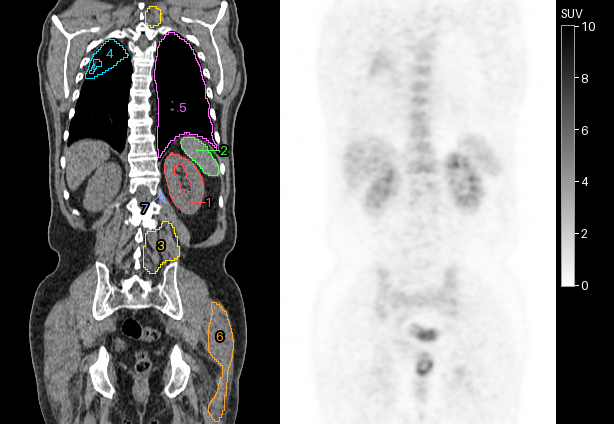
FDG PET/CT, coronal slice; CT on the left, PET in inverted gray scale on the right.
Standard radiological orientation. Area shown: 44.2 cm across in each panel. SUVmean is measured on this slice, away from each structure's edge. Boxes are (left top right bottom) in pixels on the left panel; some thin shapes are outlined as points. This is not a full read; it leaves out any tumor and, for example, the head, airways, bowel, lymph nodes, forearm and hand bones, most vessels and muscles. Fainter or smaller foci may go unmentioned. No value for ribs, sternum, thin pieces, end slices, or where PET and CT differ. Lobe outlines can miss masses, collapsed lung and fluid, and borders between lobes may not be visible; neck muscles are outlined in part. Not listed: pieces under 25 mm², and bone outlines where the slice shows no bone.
The plane lies in the back part of the trunk.
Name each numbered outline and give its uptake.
1: left kidney, mean SUV 2.9, above the liver
2: spleen, mean SUV 1.8, similar to the liver
3: left paraspinal muscles, mean SUV 0.7
4: upper lobe of the right lung, mean SUV 1.3, below the liver
5: lower lobe of the left lung, mean SUV 0.5, well below the liver
6: left gluteus maximus, mean SUV 0.5
7: left psoas muscle
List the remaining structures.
Right kidney: (82 161 120 211); mean SUV 2.8, above the liver
Liver: (65 141 109 190); mean SUV 2.0
Lower lobe of the right lung: (67 56 130 151); mean SUV 0.8, below the liver
Right paraspinal muscles: (96 212 133 277) and (118 9 138 29); mean SUV 0.7
Right gluteus maximus: (44 296 78 423); mean SUV 0.4
Left gluteus medius: (178 266 205 331); mean SUV 0.6
Right gluteus medius: (71 266 95 325); mean SUV 0.6
Left pelvic bone: (165 345 189 397); mean SUV 1.2
Left iliac bone: (162 263 182 318); mean SUV 1.8
Right iliac bone: (93 261 110 320); mean SUV 1.7
Right pelvic bone: (89 347 113 397); mean SUV 1.1
Sacrum: (106 276 167 312); mean SUV 1.8
Left scapula: outline 222,2 226,2 226,7 220,20 211,30 211,35 218,51 222,73 222,87 218,93 217,84 220,80 220,68 209,28 198,22 185,22 181,20 181,17 211,24 216,20
Right scapula: outline 53,15 55,15 61,27 68,34 73,34 79,30 99,28 97,31 82,31 74,35 69,41 65,68 66,97 64,93 64,62 67,39 53,22
Vertebrae (parts of 17 levels): (139 4 142 8) and (139 13 142 20) and (136 23 150 31) and (123 28 138 38) and (145 30 157 38) and (133 47 153 63) and (132 64 152 78) and (130 77 150 91) and (128 92 149 106) and (128 107 150 121) and (128 122 152 138) and (128 139 155 155) and (128 158 158 175) and (130 178 158 194) and (126 199 159 228) and (151 220 157 228) and (135 229 141 241) and (133 248 139 258) and (134 261 138 267); mean SUV 2.4
Right ribs: (111 30 124 37) and (86 41 99 52) and (129 43 133 52) and (79 58 87 67) and (76 73 81 83) and (72 90 78 100) and (70 109 73 117) and (64 131 67 140) and (61 158 64 168) and (64 191 67 198) and (72 210 77 215)
Left ribs: (159 28 168 33) and (187 36 198 46) and (152 41 155 50) and (198 53 204 61) and (203 69 208 78) and (206 88 211 98) and (210 109 214 119) and (215 133 219 142) and (220 163 224 173) and (220 197 221 205)
On PET there is increased uptake at (169 159 178 168), (188 176 193 181) and (191 186 194 190), in or next to the left kidney (highest among them: SUV up to 5.8 here). Increased uptake in or close to the right kidney lies at (104 171 110 181) and (104 189 106 194); brightest of these: SUV up to 4.7 here.
There is also increased uptake at (137 362 151 374) (SUV up to 6.2 here), outside the named organs. Uptake is also increased at (137 330 154 339) (SUV up to 5.9 here).